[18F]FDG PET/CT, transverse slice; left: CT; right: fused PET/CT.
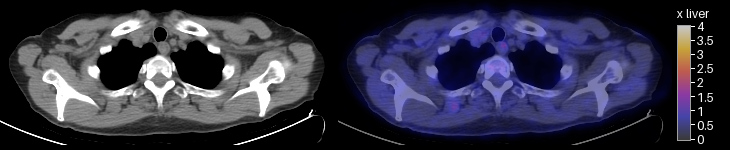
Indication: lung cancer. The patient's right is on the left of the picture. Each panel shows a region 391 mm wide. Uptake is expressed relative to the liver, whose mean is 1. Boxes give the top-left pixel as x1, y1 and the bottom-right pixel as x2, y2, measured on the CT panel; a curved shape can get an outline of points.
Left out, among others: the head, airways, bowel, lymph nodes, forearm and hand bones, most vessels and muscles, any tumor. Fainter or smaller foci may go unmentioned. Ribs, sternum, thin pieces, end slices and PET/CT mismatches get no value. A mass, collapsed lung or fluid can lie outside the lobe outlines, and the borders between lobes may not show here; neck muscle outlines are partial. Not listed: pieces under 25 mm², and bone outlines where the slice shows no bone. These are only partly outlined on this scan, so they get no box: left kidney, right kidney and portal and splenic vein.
Level of the thoracic inlet.
| Structure | Location | Uptake |
|---|---|---|
| left upper lobe | x1=172 y1=42 x2=222 y2=87 | mean uptake 0.2 times the liver's |
| right upper lobe | x1=99 y1=40 x2=154 y2=87 | mean uptake 0.3 times the liver's |
| left deep back muscles | x1=164 y1=92 x2=186 y2=112 | mean uptake 0.6 times the liver's |
| right deep back muscles | x1=132 y1=91 x2=155 y2=112 | mean uptake 0.6 times the liver's |
| left clavicle | x1=177 y1=21 x2=207 y2=37 | - |
| right clavicle | x1=112 y1=21 x2=139 y2=37 | - |
| left humerus | x1=279 y1=61 x2=289 y2=74 | - |
| left scapula | outline 273,61 279,62 284,77 280,82 267,86 269,102 261,115 259,98 254,91 237,93 249,87 250,81 260,76 | mean uptake 0.5 times the liver's |
| right scapula | outline 48,69 54,69 79,94 92,102 69,98 64,105 63,118 59,119 57,89 43,80 43,74 | mean uptake 0.6 times the liver's |
| vertebrae (parts of two levels) | x1=147 y1=58 x2=171 y2=77 and outline 145,82 151,83 158,88 173,83 163,94 160,106 158,106 154,93 145,86 and x1=175 y1=87 x2=186 y2=97 and x1=133 y1=89 x2=142 y2=96 | - |
| right ribs | x1=100 y1=47 x2=110 y2=54 and x1=89 y1=66 x2=99 y2=78 and x1=104 y1=79 x2=145 y2=96 | - |
| left ribs | x1=208 y1=45 x2=219 y2=53 and x1=222 y1=66 x2=233 y2=79 and x1=183 y1=83 x2=220 y2=96 | - |